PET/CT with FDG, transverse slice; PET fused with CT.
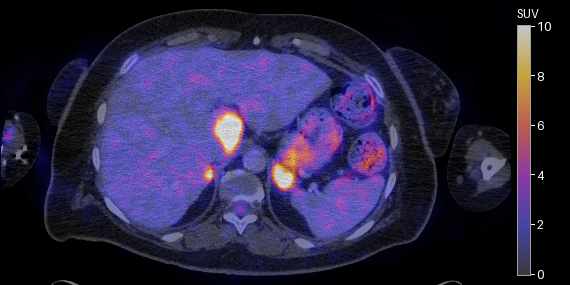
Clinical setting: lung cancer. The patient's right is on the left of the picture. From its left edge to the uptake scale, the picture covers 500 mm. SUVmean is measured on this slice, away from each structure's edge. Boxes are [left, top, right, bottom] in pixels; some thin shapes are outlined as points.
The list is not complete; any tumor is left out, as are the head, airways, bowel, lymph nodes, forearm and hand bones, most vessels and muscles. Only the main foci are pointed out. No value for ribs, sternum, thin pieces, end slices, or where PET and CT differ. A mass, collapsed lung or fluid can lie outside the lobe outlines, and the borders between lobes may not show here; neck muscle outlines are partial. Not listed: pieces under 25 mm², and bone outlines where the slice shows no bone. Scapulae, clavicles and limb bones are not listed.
Abdominal level.
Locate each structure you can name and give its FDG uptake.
Liver [100, 48, 331, 227]: SUVmean 2.0 away from the foci. The spleen is at [289, 176, 384, 236], SUVmean 2.5. Stomach, [277, 108, 340, 169], SUVmean 3.5; in or next to it: peak above SUV 10, the top of the scale. Aorta [243, 150, 265, 172]: SUVmean 1.6. The inferior vena cava is at [204, 145, 222, 161]. Left deep back muscles, [246, 224, 294, 255], SUVmean 0.6. The right deep back muscles are at [186, 222, 234, 247], SUVmean 0.6. Vertebra at [234, 187, 263, 201] and [224, 214, 254, 232]. The right ribs are at [120, 56, 136, 73] and [98, 104, 105, 123] and [94, 148, 99, 169] and [104, 199, 128, 221] and [163, 233, 182, 240]. Left ribs at [366, 74, 382, 96] and [391, 127, 396, 147] and [385, 174, 394, 198] and [346, 222, 371, 240] and [295, 239, 311, 247].
There is a focus of increased uptake in the liver (peak above SUV 10, the top of the scale), at [211, 110, 243, 156]. A focus of increased uptake lies at the edge of the liver, at [203, 164, 215, 181]; peak above SUV 10, the top of the scale.
There is increased uptake at [271, 158, 314, 190] and [357, 143, 383, 171] (highest among them: peak above SUV 10, the top of the scale).